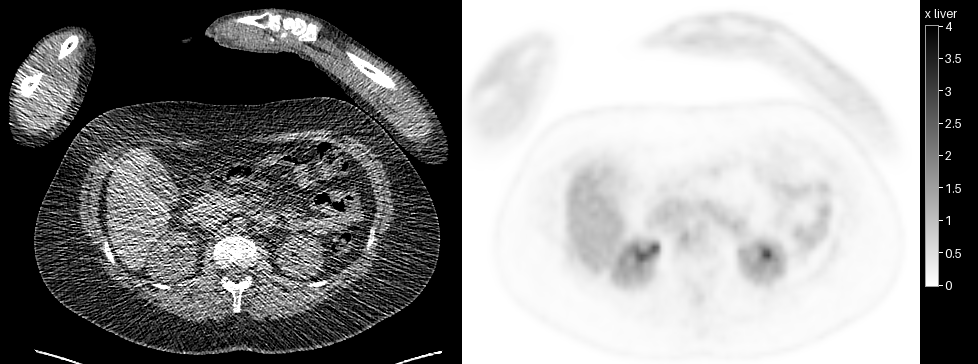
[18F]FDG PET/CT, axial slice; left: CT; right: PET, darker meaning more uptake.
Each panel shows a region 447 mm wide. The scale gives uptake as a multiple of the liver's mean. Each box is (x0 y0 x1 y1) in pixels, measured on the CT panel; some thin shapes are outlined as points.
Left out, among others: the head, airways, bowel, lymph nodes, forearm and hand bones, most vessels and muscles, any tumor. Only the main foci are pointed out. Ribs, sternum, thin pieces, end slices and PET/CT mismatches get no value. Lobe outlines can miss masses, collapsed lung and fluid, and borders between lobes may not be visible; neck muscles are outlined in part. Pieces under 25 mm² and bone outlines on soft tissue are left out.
Abdomen.
Gallbladder (146 159 180 206): mean uptake 0.5 times the liver's. The left kidney is at (276 236 324 278), mean uptake 1.4 times the liver's. Right kidney (147 233 195 279): mean uptake 1.3 times the liver's. Liver (106 148 169 270): here 0.9 times the whole liver's mean. Pancreas, (196 193 240 215), mean uptake 0.7 times the liver's. Aorta: (233 217 246 230). Inferior vena cava at (201 217 221 229). The left deep back muscles are at (244 283 303 317), mean uptake 0.2 times the liver's. The right deep back muscles are at (161 288 231 319), mean uptake 0.2 times the liver's. Left psoas at (258 248 270 271). Right psoas: (203 251 213 276). Vertebrae (parts of two levels), (215 237 254 257) and (224 281 248 311), mean uptake 0.7 times the liver's. Right ribs at (104 243 114 262) and (154 285 170 288). The left ribs are at (368 231 373 250) and (307 281 325 287).
On PET there is increased uptake at (300 249 309 259), in or next to the left kidney (peak uptake 3.0 times the liver's mean). On PET there is increased uptake at (173 245 196 261), in or next to the right kidney (peak uptake 2.6 times the liver's mean).